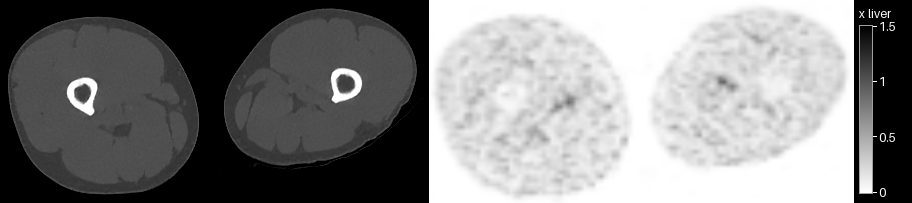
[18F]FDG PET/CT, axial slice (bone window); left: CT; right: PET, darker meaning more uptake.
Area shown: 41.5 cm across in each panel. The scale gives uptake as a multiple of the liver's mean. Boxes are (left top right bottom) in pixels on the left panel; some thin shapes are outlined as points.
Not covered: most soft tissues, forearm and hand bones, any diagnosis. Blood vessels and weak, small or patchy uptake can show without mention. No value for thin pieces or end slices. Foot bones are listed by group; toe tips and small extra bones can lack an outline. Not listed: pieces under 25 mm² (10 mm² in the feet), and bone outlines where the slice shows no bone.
Thigh level.
Anatomy and uptake:
- Left femur: (330 67 363 102); about 0.1 x liver
- Right femur: (66 76 98 115); about 0.1 x liver